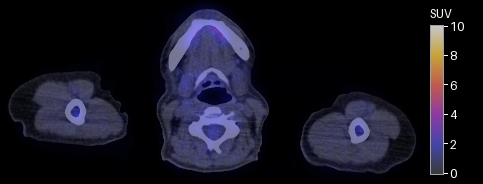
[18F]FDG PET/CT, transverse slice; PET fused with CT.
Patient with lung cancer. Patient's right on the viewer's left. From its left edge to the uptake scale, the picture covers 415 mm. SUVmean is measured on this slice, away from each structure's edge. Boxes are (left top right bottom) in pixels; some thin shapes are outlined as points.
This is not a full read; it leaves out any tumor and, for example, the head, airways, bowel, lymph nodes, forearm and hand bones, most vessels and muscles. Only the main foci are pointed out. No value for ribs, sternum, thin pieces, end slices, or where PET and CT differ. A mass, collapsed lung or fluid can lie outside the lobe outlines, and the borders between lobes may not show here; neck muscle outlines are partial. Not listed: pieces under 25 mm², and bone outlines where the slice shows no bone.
Level of the middle cervical spine.
| Structure | Location | Uptake |
|---|---|---|
| left humerus | (349 118 368 143) | SUVmean 1.4 |
| right humerus | (65 99 85 124) | SUVmean 1.5 |
| cervical vertebrae (parts of two levels) | (205 107 219 114) and outline 231,112 233,114 226,118 235,121 233,123 238,127 238,132 220,141 219,151 208,148 204,138 191,134 191,122 198,122 200,116 218,119 | - |
There is a focus of increased uptake at the level of the middle of the neck, over 4 cm in front of the spine, near the midline (peak SUV 3.0 in this picture), at (211 25 224 39).